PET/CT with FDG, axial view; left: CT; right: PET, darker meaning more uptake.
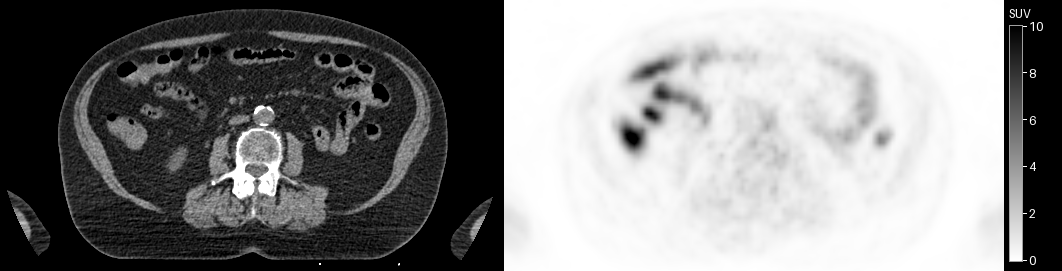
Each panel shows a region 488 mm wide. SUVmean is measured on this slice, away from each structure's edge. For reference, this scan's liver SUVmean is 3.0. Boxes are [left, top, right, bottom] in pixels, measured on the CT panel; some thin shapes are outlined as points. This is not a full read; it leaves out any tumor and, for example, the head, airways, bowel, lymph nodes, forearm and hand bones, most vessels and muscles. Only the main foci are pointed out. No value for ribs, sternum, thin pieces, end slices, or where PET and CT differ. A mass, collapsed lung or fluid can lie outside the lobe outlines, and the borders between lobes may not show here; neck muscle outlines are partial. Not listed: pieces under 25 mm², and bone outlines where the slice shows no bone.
The slice passes through the abdomen.
The right kidney is at [167, 148, 186, 170]. Aorta [253, 105, 274, 124]: SUVmean 2.1, below the liver. The inferior vena cava is at [230, 114, 248, 124]. The left deep back muscles are at [261, 188, 320, 227], SUVmean 0.9. Right deep back muscles [187, 188, 248, 226]: SUVmean 1.1. Left psoas [286, 134, 302, 173]: SUVmean 1.1. Right psoas [210, 137, 228, 173]: SUVmean 1.0. Vertebrae (parts of two levels), [212, 128, 283, 196] and [243, 182, 252, 195] and [259, 182, 269, 193], SUVmean 1.7.
Further areas of uptake in the abdomen or pelvis: [116, 123, 140, 150], [130, 60, 168, 78], [149, 83, 181, 101], [139, 106, 157, 122] and [188, 101, 193, 109]; highest among them: peak above SUV 10, the top of the scale.